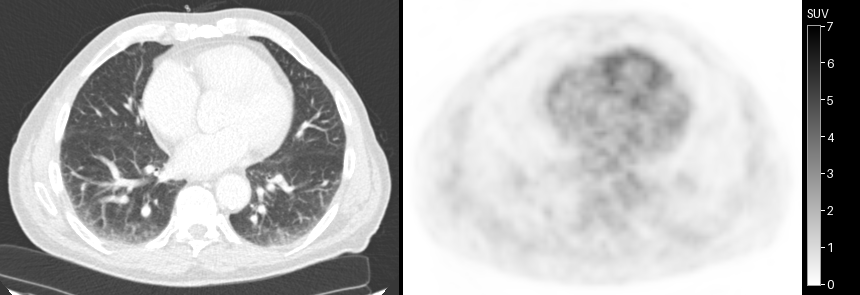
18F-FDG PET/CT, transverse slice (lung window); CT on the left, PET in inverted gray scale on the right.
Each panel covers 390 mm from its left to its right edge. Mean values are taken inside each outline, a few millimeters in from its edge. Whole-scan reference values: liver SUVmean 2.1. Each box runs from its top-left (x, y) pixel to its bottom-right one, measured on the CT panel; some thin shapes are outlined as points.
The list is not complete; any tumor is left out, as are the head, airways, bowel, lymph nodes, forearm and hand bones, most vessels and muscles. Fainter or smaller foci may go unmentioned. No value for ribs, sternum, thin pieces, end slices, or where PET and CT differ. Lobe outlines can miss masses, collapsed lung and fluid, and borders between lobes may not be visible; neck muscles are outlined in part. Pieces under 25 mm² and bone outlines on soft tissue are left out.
Thoracic level.
| Structure | Location | Uptake |
|---|---|---|
| left lower lobe | (229, 154) to (343, 247) | SUVmean 0.7, well below the liver |
| right lower lobe | (59, 133) to (186, 244) | SUVmean 0.7, well below the liver |
| right middle lobe | (64, 42) to (171, 145) | SUVmean 0.4, well below the liver |
| left upper lobe | (250, 36) to (345, 161) | SUVmean 0.4, well below the liver |
| myocardium | outline (272, 76) (291, 94) (291, 119) (271, 149) (253, 150) (249, 145) (266, 136) (278, 119) (281, 110) (278, 94) (272, 89) (262, 89) (240, 104) (229, 101) (222, 94) (252, 77) | SUVmean 2.2, similar to the liver |
| left atrium | (178, 125) to (248, 172) | SUVmean 2.0, similar to the liver |
| right atrium | (144, 63) to (197, 138) | SUVmean 2.0, similar to the liver |
| left ventricle | (218, 90) to (280, 144) | SUVmean 2.1, similar to the liver |
| right ventricle | (182, 45) to (271, 93) | SUVmean 2.7, above the liver |
| aorta | (216, 174) to (249, 209) and (198, 99) to (212, 124) | SUVmean 1.8, similar to the liver |
| left deep back muscles | (201, 245) to (255, 267) | SUVmean 0.8 |
| right deep back muscles | (145, 245) to (191, 267) | SUVmean 0.8 |
| right scapula | (35, 183) to (55, 214) | - |
| sternum | (189, 25) to (221, 37) | - |
| vertebrae (parts of two levels) | (176, 186) to (218, 238) and (190, 240) to (208, 255) | - |
| right ribs | outline (116, 39) (117, 41) (112, 44) (117, 51) (120, 50) (108, 56) (91, 72) (82, 75) (87, 66) and (56, 105) to (69, 141) and (50, 162) to (61, 195) and outline (67, 214) (78, 220) (101, 242) (102, 248) (111, 252) (102, 252) (85, 241) (73, 229) and outline (173, 217) (177, 221) (177, 227) (165, 243) (147, 248) (150, 242) (164, 232) | - |
| left ribs | (286, 42) to (311, 67) and (336, 94) to (351, 124) and (344, 151) to (354, 178) and outline (335, 205) (337, 207) (334, 216) (325, 229) (306, 246) (286, 255) (300, 247) (309, 238) (322, 217) and (217, 215) to (239, 242) | - |